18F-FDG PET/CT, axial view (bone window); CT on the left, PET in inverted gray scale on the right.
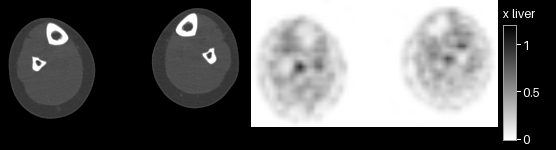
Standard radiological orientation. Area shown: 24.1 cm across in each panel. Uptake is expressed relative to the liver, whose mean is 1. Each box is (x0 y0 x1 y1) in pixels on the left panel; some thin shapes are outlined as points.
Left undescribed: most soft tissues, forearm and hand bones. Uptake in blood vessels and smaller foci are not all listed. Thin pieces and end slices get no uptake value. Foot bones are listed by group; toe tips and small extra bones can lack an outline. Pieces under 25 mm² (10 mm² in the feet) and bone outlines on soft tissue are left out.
The slice passes through the lower legs.
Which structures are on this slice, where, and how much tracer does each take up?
| Structure | Location | Uptake |
|---|---|---|
| left fibula | (202 47 216 64) | - |
| right fibula | (31 56 45 71) | - |
| left tibia | (175 13 198 37) | mean uptake 0.1 times the liver's |
| right tibia | (45 22 68 46) | mean uptake 0.1 times the liver's |